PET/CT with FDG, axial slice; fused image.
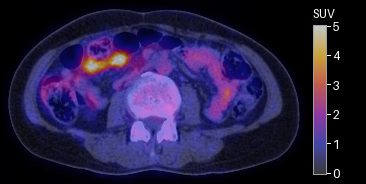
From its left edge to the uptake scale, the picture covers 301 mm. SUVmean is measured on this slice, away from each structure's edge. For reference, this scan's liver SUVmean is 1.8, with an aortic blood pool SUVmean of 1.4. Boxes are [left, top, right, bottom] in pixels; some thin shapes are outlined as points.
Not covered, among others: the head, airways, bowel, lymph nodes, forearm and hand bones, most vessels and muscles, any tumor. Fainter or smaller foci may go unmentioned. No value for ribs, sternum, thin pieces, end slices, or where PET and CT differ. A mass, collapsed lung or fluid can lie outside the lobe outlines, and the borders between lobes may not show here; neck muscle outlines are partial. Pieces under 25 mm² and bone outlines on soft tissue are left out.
Abdomen.
Outlined structures:
Aorta: [155, 59, 172, 73]
Left deep back muscles: [161, 131, 217, 166]; SUVmean about 0.7
Right deep back muscles: [90, 136, 148, 166]; SUVmean about 0.7
Left psoas: [181, 87, 199, 121]; SUVmean about 0.8
Right psoas: [107, 91, 122, 124]; SUVmean about 0.9
Vertebrae (parts of two levels): [127, 73, 180, 140] and [130, 121, 141, 140] and [138, 129, 149, 140] and [158, 130, 169, 141]
Further areas of uptake in the abdomen or pelvis: [109, 54, 125, 64] and [86, 61, 102, 71]; brightest of these: peak over SUV 5, where the scale ends.